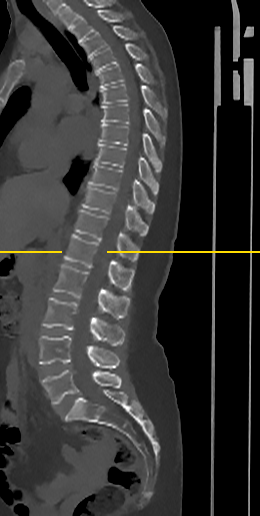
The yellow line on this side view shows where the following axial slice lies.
The line runs through the body of L1.
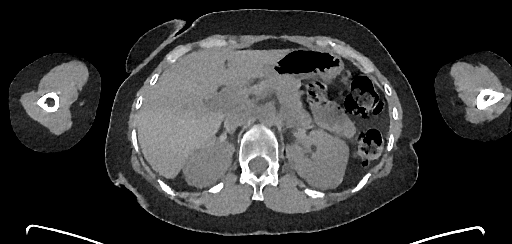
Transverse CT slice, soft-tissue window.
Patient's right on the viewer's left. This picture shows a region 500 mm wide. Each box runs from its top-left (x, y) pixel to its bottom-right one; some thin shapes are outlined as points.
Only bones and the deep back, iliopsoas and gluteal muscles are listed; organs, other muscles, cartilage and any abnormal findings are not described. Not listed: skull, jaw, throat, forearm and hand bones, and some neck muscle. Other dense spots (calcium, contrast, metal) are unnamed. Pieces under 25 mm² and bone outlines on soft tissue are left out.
Part of T12: (245, 175) to (271, 199). L1 vertebra at (239, 126) to (278, 185). Left 8th rib at (385, 84) to (390, 94). Left 9th rib: (392, 107) to (396, 119). Left 10th rib at (388, 135) to (393, 149). Left 11th rib at (352, 173) to (370, 191). Left 12th rib at (305, 189) to (323, 197). Right 8th rib at (151, 73) to (157, 83). The right 9th rib is at (137, 96) to (142, 108). Right 10th rib: (132, 130) to (137, 148). Right 11th rib: (158, 180) to (174, 194). Right 12th rib: (208, 183) to (222, 192). Left humerus at (476, 89) to (504, 108). Right humerus: (37, 92) to (59, 111). Left deep back muscles at (264, 180) to (310, 211). Right deep back muscles at (203, 181) to (250, 212).